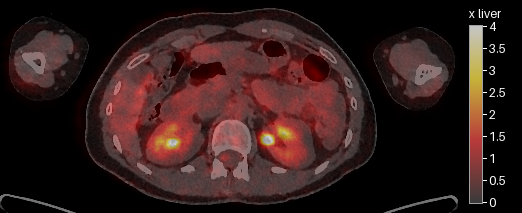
FDG PET/CT, axial slice; fused image.
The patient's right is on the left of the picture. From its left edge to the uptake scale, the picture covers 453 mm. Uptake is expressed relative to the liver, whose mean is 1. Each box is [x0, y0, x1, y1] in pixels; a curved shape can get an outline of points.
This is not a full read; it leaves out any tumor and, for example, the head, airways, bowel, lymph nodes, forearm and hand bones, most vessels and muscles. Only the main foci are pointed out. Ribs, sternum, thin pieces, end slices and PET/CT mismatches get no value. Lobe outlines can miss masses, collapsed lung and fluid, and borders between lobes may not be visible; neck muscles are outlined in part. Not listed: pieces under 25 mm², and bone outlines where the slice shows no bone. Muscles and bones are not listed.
Abdominal level.
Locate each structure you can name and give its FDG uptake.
Outlined structures:
- Gallbladder: [131, 65, 151, 84]; mean uptake 0.5 times the liver's
- Left kidney: [272, 119, 316, 167]; mean uptake 1.1 times the liver's
- Right kidney: [146, 122, 202, 164]; mean uptake 1.4 times the liver's
- Liver: [113, 76, 145, 156] and [191, 41, 250, 61] and [152, 56, 168, 66]; here 0.8 times the whole liver's mean
- Pancreas: [186, 77, 237, 106]; mean uptake 0.8 times the liver's
- Stomach: [200, 39, 288, 76]; mean uptake 0.5 times the liver's
- Aorta: [232, 100, 250, 116]; mean uptake 0.7 times the liver's
- Inferior vena cava: [197, 100, 221, 118]; mean uptake 0.5 times the liver's
Increased uptake in or close to the left kidney lies at [260, 134, 274, 145] and [277, 126, 292, 139]; highest among them: peak above 4 times the liver's mean, the top of the scale. Increased uptake in or close to the right kidney lies at [156, 137, 180, 149] and [169, 125, 174, 130]; brightest of these: peak above 4 times the liver's mean, the top of the scale.